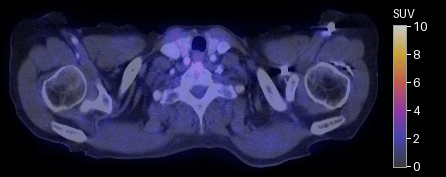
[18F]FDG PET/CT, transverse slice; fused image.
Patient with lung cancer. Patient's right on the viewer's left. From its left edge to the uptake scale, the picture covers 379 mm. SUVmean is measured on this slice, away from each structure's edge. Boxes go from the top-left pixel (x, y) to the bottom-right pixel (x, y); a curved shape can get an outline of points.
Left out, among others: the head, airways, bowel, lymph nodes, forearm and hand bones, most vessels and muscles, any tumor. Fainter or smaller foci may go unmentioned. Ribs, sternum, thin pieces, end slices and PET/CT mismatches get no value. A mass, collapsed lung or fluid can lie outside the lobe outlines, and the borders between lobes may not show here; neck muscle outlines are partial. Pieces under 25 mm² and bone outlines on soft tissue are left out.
Level of the thoracic inlet.
The left thyroid lobe is at (207, 37) to (218, 54). Right thyroid lobe: (176, 36) to (192, 57). Left deep back muscles (207, 102) to (227, 130): SUVmean 1.2. The right deep back muscles are at (170, 104) to (193, 129), SUVmean 1.4. Left clavicle, outline (259, 68) (290, 107) (287, 110) (281, 111) (269, 102) (259, 80), SUVmean 1.2. Right clavicle at (120, 57) to (141, 92). Left humerus, (304, 62) to (349, 109), SUVmean 0.7. Right humerus (42, 65) to (86, 111): SUVmean 0.7. Left scapula, (311, 116) to (343, 134) and (283, 75) to (298, 106), SUVmean 0.9. The right scapula is at (77, 83) to (112, 112) and (52, 122) to (85, 141), SUVmean 1.0. Vertebrae (parts of two levels), (182, 64) to (210, 84) and outline (210, 80) (211, 84) (230, 85) (235, 96) (214, 96) (201, 114) (201, 123) (196, 110) (184, 99) (162, 103) (164, 91) (180, 88) (182, 82) (190, 85) (187, 90) (194, 99) (201, 99) (207, 93), SUVmean 2.0. Right rib: (153, 91) to (166, 98). Left rib at (230, 86) to (243, 90).